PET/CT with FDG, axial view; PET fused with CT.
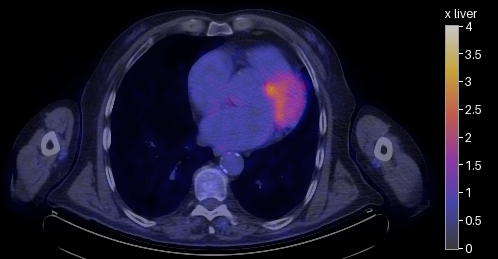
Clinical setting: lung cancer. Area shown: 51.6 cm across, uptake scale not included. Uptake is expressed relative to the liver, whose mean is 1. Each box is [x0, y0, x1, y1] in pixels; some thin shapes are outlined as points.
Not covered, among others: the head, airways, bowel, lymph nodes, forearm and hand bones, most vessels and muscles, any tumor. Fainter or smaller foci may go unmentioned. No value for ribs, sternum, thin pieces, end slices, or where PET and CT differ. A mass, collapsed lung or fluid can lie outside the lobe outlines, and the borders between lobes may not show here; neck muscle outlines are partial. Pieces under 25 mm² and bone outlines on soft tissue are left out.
Chest.
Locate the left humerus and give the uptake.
At [374, 137, 391, 160]; mean uptake 0.2 times the liver's.
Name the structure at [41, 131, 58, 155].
Right humerus, mean uptake 0.2 times the liver's.
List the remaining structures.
Left ribs: [302, 57, 317, 89] and [320, 112, 325, 133] and [316, 150, 322, 168] and [305, 181, 316, 204] and [262, 218, 291, 229]
Myocardium: [263, 75, 302, 128]; mean uptake 2.1 times the liver's
Left atrium: [202, 107, 271, 148]; mean uptake 0.8 times the liver's
Left deep back muscles: [215, 219, 251, 235]; mean uptake 0.5 times the liver's
Left lower lobe: [232, 137, 315, 217]; mean uptake 0.2 times the liver's
Right ribs: [127, 47, 145, 67] and [105, 93, 114, 116] and [103, 128, 109, 150] and [106, 168, 114, 190] and [124, 210, 154, 226]
Left upper lobe: outline 304,68 308,72 317,100 317,133 315,136 284,143 283,140 296,129 309,104 309,90 302,71
Sternum: [207, 22, 232, 35]
Right ventricle: [240, 48, 291, 81]; mean uptake 0.8 times the liver's
Vertebrae (parts of two levels): [195, 169, 225, 200] and [191, 206, 236, 224] and [209, 227, 213, 232]; mean uptake 0.7 times the liver's
Right lower lobe: [110, 118, 212, 215]; mean uptake 0.2 times the liver's
Left ventricle: [251, 88, 277, 120]
Aorta: [219, 153, 244, 175] and [233, 75, 255, 95]; mean uptake 0.7 times the liver's
Right middle lobe: [113, 35, 222, 122]; mean uptake 0.1 times the liver's
Right atrium: [189, 53, 229, 109]; mean uptake 0.8 times the liver's
Right deep back muscles: [166, 218, 205, 235]; mean uptake 0.3 times the liver's